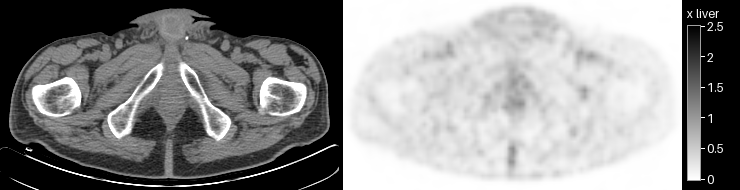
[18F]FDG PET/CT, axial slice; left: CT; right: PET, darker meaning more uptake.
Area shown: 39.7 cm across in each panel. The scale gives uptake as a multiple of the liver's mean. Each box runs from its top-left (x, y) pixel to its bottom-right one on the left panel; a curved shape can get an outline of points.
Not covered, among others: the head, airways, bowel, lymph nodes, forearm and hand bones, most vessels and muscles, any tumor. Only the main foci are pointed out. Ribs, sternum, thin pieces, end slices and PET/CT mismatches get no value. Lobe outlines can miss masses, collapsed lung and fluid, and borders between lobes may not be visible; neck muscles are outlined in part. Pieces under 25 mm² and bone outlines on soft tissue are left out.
Pelvic level.
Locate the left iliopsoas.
At (256, 68) to (269, 81).
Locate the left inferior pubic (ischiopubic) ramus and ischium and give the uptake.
Outline (180, 62) (196, 74) (208, 101) (229, 118) (229, 127) (222, 138) (216, 140) (208, 134) (203, 113) (178, 70); mean uptake 0.3 times the liver's.
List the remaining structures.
Left gluteus maximus: (184, 125) to (290, 162); mean uptake 0.3 times the liver's
Right iliopsoas: (69, 64) to (86, 82); mean uptake 0.3 times the liver's
Left femur: (259, 77) to (307, 116); mean uptake 0.1 times the liver's
Right gluteus maximus: (40, 120) to (151, 159); mean uptake 0.3 times the liver's
Right inferior pubic (ischiopubic) ramus and ischium: outline (160, 63) (163, 66) (161, 75) (138, 101) (129, 132) (118, 138) (108, 124) (108, 115) (124, 103) (148, 72); mean uptake 0.3 times the liver's
Right femur: (31, 77) to (80, 117); mean uptake 0.2 times the liver's